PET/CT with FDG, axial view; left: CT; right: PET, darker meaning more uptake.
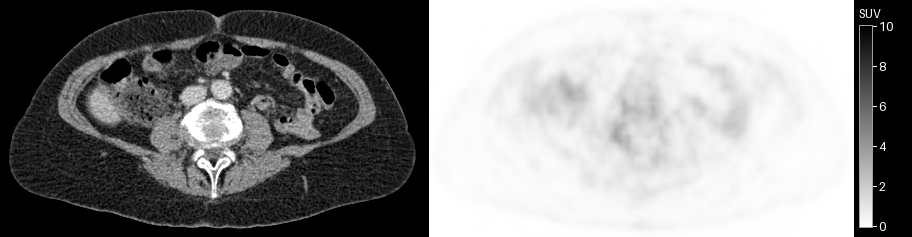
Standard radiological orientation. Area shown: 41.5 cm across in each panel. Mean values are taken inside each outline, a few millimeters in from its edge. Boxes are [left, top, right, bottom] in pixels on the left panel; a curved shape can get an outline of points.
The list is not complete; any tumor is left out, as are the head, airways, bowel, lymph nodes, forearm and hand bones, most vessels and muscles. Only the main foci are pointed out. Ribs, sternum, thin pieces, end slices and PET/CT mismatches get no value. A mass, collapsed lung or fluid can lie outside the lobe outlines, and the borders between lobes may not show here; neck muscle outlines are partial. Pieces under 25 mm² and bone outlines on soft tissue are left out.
Abdominal level.
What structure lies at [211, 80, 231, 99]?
Aorta, mean SUV 1.6.
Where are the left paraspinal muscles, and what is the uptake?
At [223, 156, 280, 192]; mean SUV 0.7.
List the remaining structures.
Vertebrae (parts of two levels): [185, 100, 240, 140] and [225, 149, 234, 160] and [192, 150, 202, 160] and outline 200,158 208,161 212,167 221,158 230,160 230,163 221,168 217,175 216,196 212,196 212,181 208,170 198,166; mean SUV 2.2
Liver: [87, 90, 119, 123]
Right paraspinal muscles: [149, 163, 208, 194]; mean SUV 0.8
Left psoas muscle: [241, 110, 271, 149]; mean SUV 0.9
IVC: [180, 86, 207, 105]; mean SUV 1.6
Right psoas muscle: [152, 115, 179, 151]; mean SUV 1.1